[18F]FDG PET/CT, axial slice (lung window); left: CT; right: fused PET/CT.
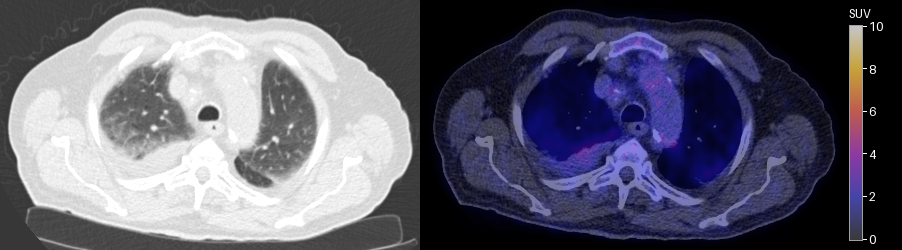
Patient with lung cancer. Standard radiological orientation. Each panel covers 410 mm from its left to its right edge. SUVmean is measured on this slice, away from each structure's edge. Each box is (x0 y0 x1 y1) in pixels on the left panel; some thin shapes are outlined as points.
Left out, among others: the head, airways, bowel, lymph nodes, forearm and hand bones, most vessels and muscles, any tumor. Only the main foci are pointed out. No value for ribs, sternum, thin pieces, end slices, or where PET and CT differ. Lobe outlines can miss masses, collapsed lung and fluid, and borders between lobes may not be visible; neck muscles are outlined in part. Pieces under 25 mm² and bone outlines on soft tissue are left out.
The slice passes through the chest.
Left lower lobe: (235 162 242 172). Left upper lobe (235 60 316 182): SUVmean 1.1. Right upper lobe (100 63 194 166): SUVmean 1.3. Aorta, (225 71 257 144), SUVmean 2.0. Left deep back muscles, (205 191 236 213), SUVmean 0.8. The right deep back muscles are at (160 185 193 207), SUVmean 1.0. The left scapula is at outline 346,157 360,157 361,160 346,169 345,181 335,193 307,209 301,216 300,225 276,225 333,191 342,181. The right scapula is at outline 63,136 68,139 67,160 71,168 83,181 92,182 111,198 124,210 123,214 108,210 107,200 100,192 81,185 66,164 64,150 51,140 53,137. Sternum: (184 31 242 57). Vertebrae (parts of two levels) at (189 140 222 159) and outline 194,162 214,163 217,179 225,183 236,198 229,199 213,185 203,187 211,178 211,169 204,164 194,169 196,185 186,182 166,188 166,183 190,171 and (195 185 204 207). The right ribs are at (162 48 173 59) and (118 49 140 70) and (89 105 100 147) and outline 184,157 188,159 186,169 150,187 131,188 120,181 148,179 163,174 178,167. The left ribs are at (275 44 300 68) and outline 325,120 327,120 327,125 325,126 324,144 318,158 305,173 314,154 317,137 and outline 223,162 226,163 227,171 245,187 276,201 258,204 238,195 219,174 219,167.